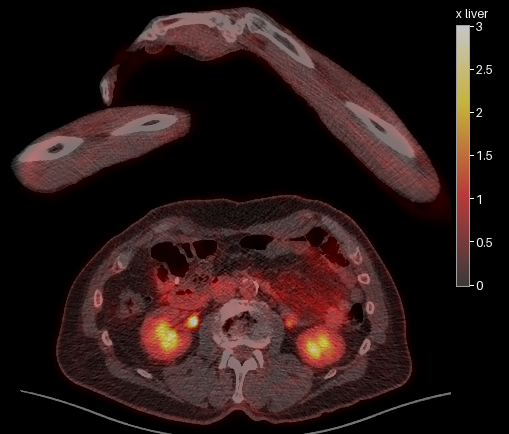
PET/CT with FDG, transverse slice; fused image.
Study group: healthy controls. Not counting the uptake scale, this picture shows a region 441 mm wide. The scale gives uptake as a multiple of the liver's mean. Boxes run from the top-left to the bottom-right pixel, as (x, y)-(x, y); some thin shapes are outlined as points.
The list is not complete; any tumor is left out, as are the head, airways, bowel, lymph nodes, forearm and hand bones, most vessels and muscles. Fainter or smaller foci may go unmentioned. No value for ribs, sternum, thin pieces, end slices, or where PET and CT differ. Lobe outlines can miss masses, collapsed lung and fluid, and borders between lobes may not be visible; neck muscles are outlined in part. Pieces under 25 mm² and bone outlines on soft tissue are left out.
Abdomen.
Left kidney (295, 326)-(345, 367): mean uptake 1.5 times the liver's. Right kidney (140, 306)-(191, 359): mean uptake 1.3 times the liver's. The aorta is at (240, 280)-(259, 298), mean uptake 0.7 times the liver's. Inferior vena cava at (212, 288)-(234, 302). The left deep back muscles are at (246, 365)-(307, 407), mean uptake 0.2 times the liver's. Right deep back muscles, (170, 366)-(232, 405), mean uptake 0.2 times the liver's. The left psoas is at (273, 318)-(282, 350). Right psoas (199, 315)-(212, 353): mean uptake 0.1 times the liver's. Vertebrae (parts of two levels): (220, 300)-(252, 319) and (223, 338)-(269, 347) and (219, 348)-(232, 368) and (254, 351)-(262, 365) and outline (231, 357) (238, 360) (240, 366) (250, 358) (256, 363) (256, 367) (246, 371) (242, 378) (242, 399) (239, 402) (233, 399) (236, 391) (236, 371) (228, 365). Right ribs at (114, 258)-(124, 270) and (94, 289)-(102, 305) and (102, 331)-(110, 344) and (137, 369)-(150, 376). Left ribs at (351, 248)-(361, 260) and (359, 274)-(369, 283) and (367, 301)-(373, 313) and (360, 338)-(370, 353) and (325, 371)-(335, 377).
Increased uptake in or close to the left kidney lies at (308, 339)-(327, 355); peak uptake 2.8 times the liver's mean. On PET there is increased uptake at (158, 325)-(175, 347) and (188, 316)-(197, 326), in or next to the right kidney (brightest of these: peak over 3 x liver, where the scale ends).